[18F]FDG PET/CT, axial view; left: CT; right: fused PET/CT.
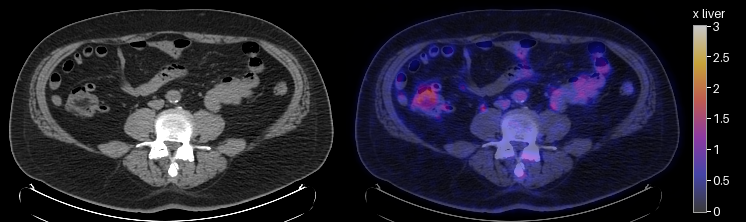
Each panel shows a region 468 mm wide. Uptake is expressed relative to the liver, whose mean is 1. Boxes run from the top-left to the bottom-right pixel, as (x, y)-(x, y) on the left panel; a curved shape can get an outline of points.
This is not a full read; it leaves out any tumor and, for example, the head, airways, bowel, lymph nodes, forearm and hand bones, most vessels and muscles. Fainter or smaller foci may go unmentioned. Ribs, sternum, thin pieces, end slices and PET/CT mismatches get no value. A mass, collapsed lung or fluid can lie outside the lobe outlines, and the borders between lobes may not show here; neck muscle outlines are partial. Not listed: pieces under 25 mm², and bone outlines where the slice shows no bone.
Abdominal level.
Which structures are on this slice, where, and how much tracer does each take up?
Structures:
Aorta: (166, 90)-(181, 102)
Inferior vena cava: (149, 100)-(163, 108)
Left deep back muscles: (179, 152)-(224, 186); mean uptake 0.3 times the liver's
Right deep back muscles: (125, 150)-(166, 184); mean uptake 0.3 times the liver's
Left psoas: (195, 111)-(222, 140); mean uptake 0.4 times the liver's
Right psoas: (127, 109)-(154, 139); mean uptake 0.3 times the liver's
Vertebrae (parts of two levels): (137, 115)-(193, 160) and (197, 147)-(209, 149) and (158, 150)-(166, 156) and (178, 151)-(187, 159) and (169, 166)-(176, 175)